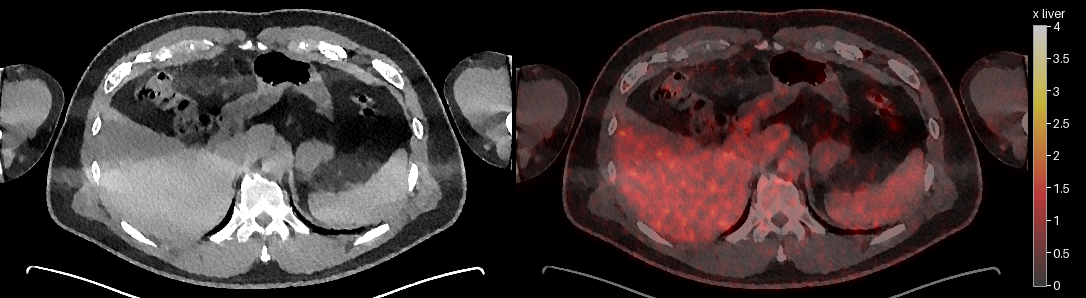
PET/CT with FDG, axial view; CT on the left, PET fused with CT on the right.
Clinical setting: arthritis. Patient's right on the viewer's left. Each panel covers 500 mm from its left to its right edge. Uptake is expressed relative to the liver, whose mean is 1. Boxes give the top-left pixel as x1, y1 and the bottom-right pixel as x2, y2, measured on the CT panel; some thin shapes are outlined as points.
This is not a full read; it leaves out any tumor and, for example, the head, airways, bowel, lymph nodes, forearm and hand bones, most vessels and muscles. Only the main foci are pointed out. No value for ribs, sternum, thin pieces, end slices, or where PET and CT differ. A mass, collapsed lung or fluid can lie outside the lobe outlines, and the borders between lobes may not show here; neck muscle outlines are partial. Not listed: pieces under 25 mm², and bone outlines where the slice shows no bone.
The slice passes through the abdomen.
Outlined structures:
- Liver: x1=100 y1=110 x2=274 y2=238; mean uptake on this slice 1.0 times the whole liver's mean
- Lower lobe of the left lung: x1=313 y1=226 x2=327 y2=233
- Lower lobe of the right lung: x1=212 y1=208 x2=231 y2=231
- Spleen: x1=310 y1=149 x2=407 y2=228; about 0.8 x liver
- Stomach with its contents: x1=227 y1=48 x2=327 y2=116 and x1=298 y1=142 x2=332 y2=172; about 0.3 x liver
- Aorta: x1=262 y1=153 x2=289 y2=176; about 0.7 x liver
- IVC: x1=229 y1=156 x2=244 y2=165
- Portal or splenic vein: x1=212 y1=134 x2=226 y2=145
- Left paraspinal muscles: x1=271 y1=235 x2=340 y2=268; about 0.2 x liver
- Right paraspinal muscles: x1=184 y1=237 x2=259 y2=271; about 0.2 x liver
- Left humerus: x1=507 y1=113 x2=511 y2=133
- Vertebrae (parts of two levels): x1=236 y1=176 x2=291 y2=241 and x1=264 y1=251 x2=268 y2=259; about 0.7 x liver
- Right ribs: x1=104 y1=67 x2=121 y2=91 and x1=92 y1=118 x2=100 y2=134 and x1=92 y1=161 x2=99 y2=180 and outline 235,209 241,214 240,224 227,237 218,241 210,240 229,223 and x1=121 y1=221 x2=154 y2=245
- Left ribs: x1=386 y1=64 x2=402 y2=88 and x1=412 y1=118 x2=422 y2=137 and x1=409 y1=164 x2=416 y2=190 and x1=285 y1=209 x2=309 y2=233 and x1=354 y1=224 x2=387 y2=243